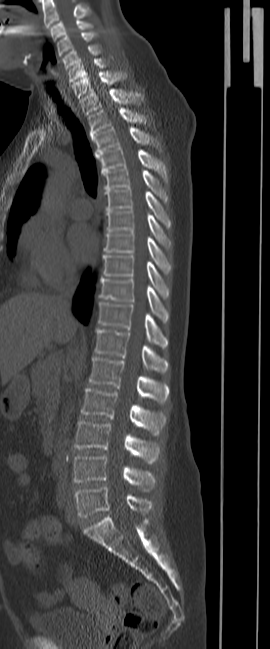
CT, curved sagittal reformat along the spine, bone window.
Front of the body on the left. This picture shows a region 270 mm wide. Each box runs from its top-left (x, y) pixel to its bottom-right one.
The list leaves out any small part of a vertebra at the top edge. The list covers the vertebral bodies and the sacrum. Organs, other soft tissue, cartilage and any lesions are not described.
Vertebral levels from the top down:
- C2: (42, 0) to (58, 27) (only partly shown)
- C3: (51, 24) to (64, 36)
- C4: (57, 40) to (70, 52)
- C5: (64, 53) to (76, 65)
- C6: (71, 65) to (84, 76)
- C7: (72, 80) to (89, 93)
- T1: (81, 94) to (100, 111)
- T2: (89, 112) to (109, 130)
- T3: (95, 131) to (117, 149)
- T4: (99, 148) to (124, 168)
- T5: (106, 169) to (128, 186)
- T6: (108, 190) to (131, 208)
- T7: (109, 211) to (133, 229)
- T8: (106, 234) to (133, 252)
- T9: (105, 257) to (133, 275)
- T10: (102, 280) to (133, 301)
- T11: (100, 302) to (131, 327)
- T12: (96, 330) to (128, 355)
- L1: (90, 358) to (122, 384)
- L2: (82, 389) to (115, 415)
- L3: (75, 422) to (110, 447)
- L4: (73, 457) to (106, 481)
- L5: (75, 490) to (108, 516)
- Sacrum and coccyx: (83, 515) to (184, 634)